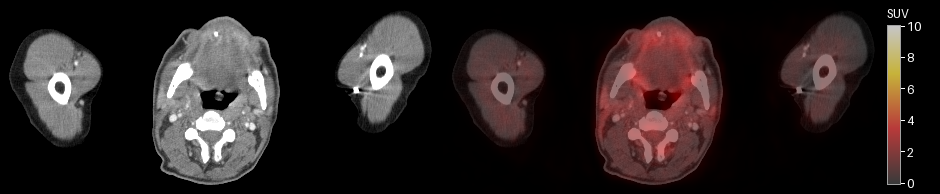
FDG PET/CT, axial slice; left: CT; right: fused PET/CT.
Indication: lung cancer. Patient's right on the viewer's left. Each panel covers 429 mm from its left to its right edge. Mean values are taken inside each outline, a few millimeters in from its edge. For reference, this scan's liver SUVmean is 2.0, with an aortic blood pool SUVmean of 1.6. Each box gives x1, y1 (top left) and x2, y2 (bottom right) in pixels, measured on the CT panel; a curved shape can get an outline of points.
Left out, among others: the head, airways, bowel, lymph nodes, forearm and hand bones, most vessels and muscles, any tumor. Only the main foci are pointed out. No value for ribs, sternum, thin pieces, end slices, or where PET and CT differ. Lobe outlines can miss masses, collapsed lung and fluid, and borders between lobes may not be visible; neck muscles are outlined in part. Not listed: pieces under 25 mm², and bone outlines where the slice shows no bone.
Level of the upper cervical spine.
The left humerus is at x1=370 y1=53 x2=392 y2=88, SUVmean 0.9. The right humerus is at x1=48 y1=72 x2=70 y2=103, SUVmean 0.6. Cervical vertebrae (parts of two levels): x1=205 y1=112 x2=219 y2=117 and x1=197 y1=117 x2=224 y2=130 and x1=185 y1=128 x2=197 y2=139 and x1=223 y1=129 x2=234 y2=139 and x1=212 y1=135 x2=231 y2=160 and x1=195 y1=137 x2=208 y2=162.
There is a focus of increased uptake at the level of the upper neck, right of the midline, in front of the spine (peak SUV 3.5 in this picture), at x1=187 y1=69 x2=204 y2=93. A focus of increased uptake lies at the level of the upper neck, over 4 cm in front of the spine, near the midline, at x1=199 y1=34 x2=220 y2=49; peak SUV 3.3 in this picture. Focal uptake at the level of the upper neck, over 4 cm in front of the spine, at x1=226 y1=35 x2=243 y2=47: peak SUV 3.1 in this picture.